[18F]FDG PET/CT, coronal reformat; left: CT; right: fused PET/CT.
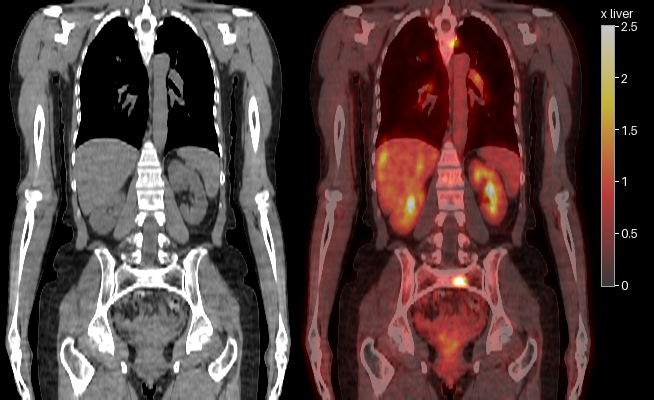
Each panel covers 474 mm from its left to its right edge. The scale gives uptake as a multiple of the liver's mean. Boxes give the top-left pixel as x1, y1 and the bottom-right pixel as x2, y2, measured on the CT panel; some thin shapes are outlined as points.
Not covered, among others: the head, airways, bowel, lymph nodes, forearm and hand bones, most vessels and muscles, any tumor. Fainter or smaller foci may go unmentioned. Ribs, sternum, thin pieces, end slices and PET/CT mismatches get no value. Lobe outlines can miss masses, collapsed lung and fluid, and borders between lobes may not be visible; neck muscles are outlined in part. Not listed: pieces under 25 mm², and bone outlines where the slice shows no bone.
The plane lies in the middle of the trunk.
Outlined structures:
Left kidney: x1=169 y1=159 x2=207 y2=224; mean uptake 1.1 times the liver's
Right kidney: x1=89 y1=194 x2=124 y2=233; mean uptake 1.2 times the liver's
Liver: x1=75 y1=141 x2=135 y2=215; here 1.0 times the whole liver's mean
Left lower lobe: x1=165 y1=78 x2=218 y2=152; mean uptake 0.3 times the liver's
Right lower lobe: x1=75 y1=62 x2=147 y2=149; mean uptake 0.4 times the liver's
Left upper lobe: x1=155 y1=16 x2=211 y2=80; mean uptake 0.2 times the liver's
Right upper lobe: x1=81 y1=19 x2=140 y2=77; mean uptake 0.3 times the liver's
Spleen: x1=178 y1=147 x2=218 y2=199; mean uptake 0.7 times the liver's
Aorta: x1=152 y1=53 x2=170 y2=149; mean uptake 0.7 times the liver's
Pulmonary artery: x1=171 y1=72 x2=181 y2=86
Left deep back muscles: x1=152 y1=0 x2=163 y2=11
Right deep back muscles: x1=127 y1=0 x2=141 y2=15; mean uptake 0.4 times the liver's
Left gluteus maximus: x1=234 y1=312 x2=239 y2=327
Right gluteus maximus: x1=60 y1=303 x2=66 y2=324 and x1=67 y1=294 x2=73 y2=302
Left gluteus medius: x1=199 y1=259 x2=235 y2=336; mean uptake 0.2 times the liver's
Right gluteus medius: x1=62 y1=256 x2=99 y2=336; mean uptake 0.3 times the liver's
Left gluteus minimus: x1=208 y1=312 x2=216 y2=324
Right gluteus minimus: x1=79 y1=316 x2=91 y2=336
Left psoas: x1=164 y1=181 x2=186 y2=240; mean uptake 0.2 times the liver's
Right psoas: x1=114 y1=181 x2=135 y2=236; mean uptake 0.3 times the liver's
Left ilium and acetabulum: x1=183 y1=247 x2=211 y2=352; mean uptake 0.5 times the liver's
Left inferior pubic (ischiopubic) ramus: x1=172 y1=362 x2=179 y2=371
Right ilium and acetabulum: x1=88 y1=247 x2=113 y2=355; mean uptake 0.6 times the liver's
Right inferior pubic (ischiopubic) ramus: x1=122 y1=362 x2=126 y2=371
Sacrum: x1=114 y1=262 x2=184 y2=299; mean uptake 0.6 times the liver's outside the focus
Left femur: x1=209 y1=341 x2=236 y2=380 and x1=201 y1=334 x2=210 y2=343; mean uptake 0.2 times the liver's
Right femur: x1=60 y1=337 x2=93 y2=399 and x1=89 y1=334 x2=99 y2=346; mean uptake 0.3 times the liver's
Left humerus: x1=248 y1=97 x2=258 y2=149 and x1=255 y1=191 x2=267 y2=205; mean uptake 0.2 times the liver's
Right humerus: x1=34 y1=106 x2=44 y2=165 and x1=26 y1=191 x2=41 y2=202; mean uptake 0.2 times the liver's
Left scapula: x1=217 y1=22 x2=235 y2=43 and x1=233 y1=9 x2=248 y2=15; mean uptake 0.2 times the liver's
Right scapula: x1=55 y1=19 x2=74 y2=43 and x1=45 y1=6 x2=61 y2=18; mean uptake 0.4 times the liver's
Vertebrae (parts of 13 levels): x1=145 y1=0 x2=148 y2=5 and x1=142 y1=6 x2=150 y2=15 and x1=125 y1=9 x2=128 y2=15 and x1=162 y1=9 x2=165 y2=15 and x1=135 y1=16 x2=155 y2=21 and x1=135 y1=22 x2=143 y2=36 and x1=149 y1=22 x2=156 y2=36 and x1=139 y1=34 x2=153 y2=49 and x1=141 y1=50 x2=151 y2=61 and x1=145 y1=141 x2=151 y2=146 and x1=138 y1=150 x2=159 y2=165 and x1=136 y1=169 x2=162 y2=186 and x1=137 y1=191 x2=162 y2=208 and x1=136 y1=212 x2=145 y2=224 and x1=155 y1=212 x2=165 y2=224 and x1=127 y1=231 x2=142 y2=246 and x1=158 y1=234 x2=169 y2=246 and x1=122 y1=250 x2=140 y2=265 and x1=158 y1=250 x2=176 y2=265; mean uptake 0.8 times the liver's
Right ribs: outline 112,9 118,9 119,15 116,15 115,18 111,18 110,21 107,21 106,24 103,24 100,30 95,33 101,22 103,22 104,19 107,18 107,16 111,15 and x1=127 y1=19 x2=134 y2=27 and x1=82 y1=50 x2=86 y2=58 and x1=77 y1=69 x2=80 y2=77 and x1=75 y1=84 x2=79 y2=96 and x1=77 y1=100 x2=80 y2=108 and x1=78 y1=112 x2=80 y2=124 and x1=73 y1=131 x2=77 y2=143 and x1=72 y1=153 x2=74 y2=165 and x1=72 y1=181 x2=74 y2=190 and x1=78 y1=209 x2=80 y2=215
Left ribs: outline 172,9 178,9 178,11 179,12 180,12 180,15 181,16 184,16 184,18 185,19 189,19 189,21 190,22 191,22 191,24 192,25 194,25 194,27 195,28 195,30 196,31 196,33 196,31 195,30 193,30 193,28 192,27 190,27 190,25 189,24 185,24 185,22 184,21 182,21 182,19 181,18 176,18 176,16 175,15 171,15 171,12 172,11 and x1=159 y1=19 x2=162 y2=24 and x1=204 y1=41 x2=209 y2=52 and x1=210 y1=59 x2=214 y2=71 and x1=214 y1=78 x2=218 y2=86 and x1=215 y1=94 x2=217 y2=102 and x1=213 y1=106 x2=215 y2=115 and x1=215 y1=125 x2=218 y2=136 and x1=218 y1=144 x2=222 y2=155 and x1=221 y1=172 x2=224 y2=183
Increased uptake in or close to the left kidney lies at x1=186 y1=184 x2=193 y2=199 and x1=191 y1=203 x2=193 y2=208; highest among them: peak above 2.5 times the liver's mean, the top of the scale. On PET there is increased uptake at x1=107 y1=197 x2=113 y2=211, in or next to the right kidney (peak above 2.5 times the liver's mean, the top of the scale).
Focal uptake in the sacrum, at x1=155 y1=278 x2=165 y2=283: peak above 2.5 times the liver's mean, the top of the scale. Focal uptake in the chest, left of the midline, next to the left upper lobe and the spine, at x1=153 y1=37 x2=157 y2=46: peak uptake 1.8 times the liver's mean.